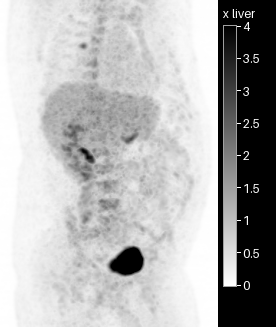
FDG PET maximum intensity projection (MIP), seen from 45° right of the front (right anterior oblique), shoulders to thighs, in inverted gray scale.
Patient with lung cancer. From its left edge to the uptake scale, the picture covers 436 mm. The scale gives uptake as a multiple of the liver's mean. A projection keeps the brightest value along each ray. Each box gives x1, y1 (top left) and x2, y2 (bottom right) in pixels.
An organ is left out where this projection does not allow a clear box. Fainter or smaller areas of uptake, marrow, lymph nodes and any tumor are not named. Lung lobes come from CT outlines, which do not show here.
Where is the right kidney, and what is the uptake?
At x1=53 y1=115 x2=103 y2=192; peak uptake 3.9 times the liver's mean.
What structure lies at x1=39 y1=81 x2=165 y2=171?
Liver, projected value about 1.2 x the liver's mean.
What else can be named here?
Urinary bladder: x1=105 y1=245 x2=146 y2=279; peak above 4 times the liver's mean, the top of the scale
A focus of increased uptake lies in the right lung field, in or next to the right upper lobe, at x1=79 y1=44 x2=87 y2=50; peak uptake 2.4 times the liver's mean.